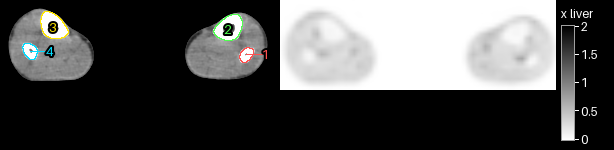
FDG PET/CT, axial view; left: CT; right: PET, darker meaning more uptake.
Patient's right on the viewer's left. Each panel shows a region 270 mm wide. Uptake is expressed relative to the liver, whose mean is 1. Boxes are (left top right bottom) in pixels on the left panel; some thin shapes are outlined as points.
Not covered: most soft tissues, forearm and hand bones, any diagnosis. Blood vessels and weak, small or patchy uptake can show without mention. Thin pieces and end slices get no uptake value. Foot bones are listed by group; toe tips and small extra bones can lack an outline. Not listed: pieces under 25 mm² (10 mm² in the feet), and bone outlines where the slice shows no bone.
Lower legs.
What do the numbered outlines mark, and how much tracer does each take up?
1: left fibula
2: left tibia, mean uptake 0.2 times the liver's
3: right tibia, mean uptake 0.1 times the liver's
4: right fibula